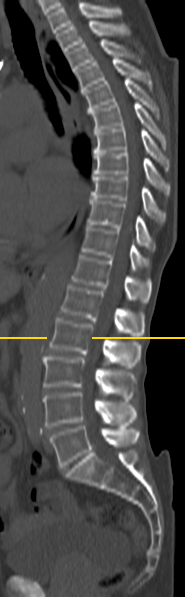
The yellow line on this side view shows where the following axial slice lies.
The slice is at L2.
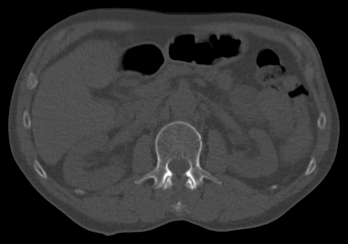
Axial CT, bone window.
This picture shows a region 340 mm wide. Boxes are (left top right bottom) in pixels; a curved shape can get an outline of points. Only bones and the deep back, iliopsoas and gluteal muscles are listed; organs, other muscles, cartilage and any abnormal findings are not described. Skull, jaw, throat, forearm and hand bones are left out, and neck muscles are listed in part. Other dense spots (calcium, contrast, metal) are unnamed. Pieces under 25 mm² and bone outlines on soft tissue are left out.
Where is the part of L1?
At (165 178 170 188) and (187 179 193 188).
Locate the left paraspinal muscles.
At (188 184 263 218).
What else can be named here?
Right rib 11: (34 159 45 177)
Left rib 10: (317 112 324 128)
Right paraspinal muscles: (85 186 173 220)
Left psoas muscle: (207 130 226 172)
Right rib 10: (23 110 30 126)
Right rib 9: (28 73 36 88)
Left rib 11: (307 158 315 174)
L2: (136 121 221 188)
Right psoas muscle: (133 136 152 171)